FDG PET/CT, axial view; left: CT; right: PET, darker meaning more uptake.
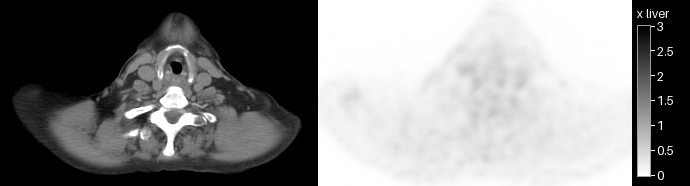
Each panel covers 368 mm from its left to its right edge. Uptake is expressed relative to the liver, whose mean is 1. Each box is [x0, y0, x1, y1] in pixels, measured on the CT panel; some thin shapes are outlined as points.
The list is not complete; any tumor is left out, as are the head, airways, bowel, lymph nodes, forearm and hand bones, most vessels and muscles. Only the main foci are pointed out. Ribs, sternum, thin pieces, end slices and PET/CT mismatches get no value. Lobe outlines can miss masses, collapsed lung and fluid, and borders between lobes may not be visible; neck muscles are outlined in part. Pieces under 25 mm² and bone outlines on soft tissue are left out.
Level of the thoracic inlet.
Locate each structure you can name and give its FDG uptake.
Outlined structures:
Left deep back muscles: [177, 128, 201, 153]; mean uptake 0.3 times the liver's
Right deep back muscles: [141, 128, 163, 152]; mean uptake 0.3 times the liver's
Vertebrae (parts of three levels): [160, 88, 187, 107] and outline 162,108 165,110 162,113 164,119 172,125 186,113 202,114 206,121 200,126 189,123 183,125 173,137 171,155 163,153 168,141 167,134 149,118 152,113 and [141, 128, 149, 139]; mean uptake 0.5 times the liver's
Right ribs: [126, 105, 153, 117] and [130, 131, 136, 135]
Left rib: [204, 114, 214, 121]